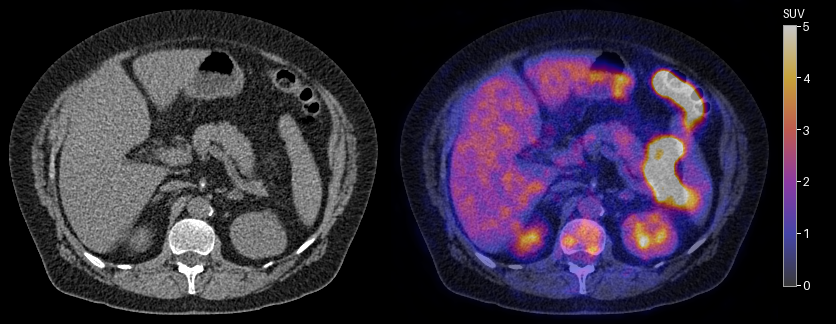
18F-FDG PET/CT, transverse slice; left: CT; right: fused PET/CT.
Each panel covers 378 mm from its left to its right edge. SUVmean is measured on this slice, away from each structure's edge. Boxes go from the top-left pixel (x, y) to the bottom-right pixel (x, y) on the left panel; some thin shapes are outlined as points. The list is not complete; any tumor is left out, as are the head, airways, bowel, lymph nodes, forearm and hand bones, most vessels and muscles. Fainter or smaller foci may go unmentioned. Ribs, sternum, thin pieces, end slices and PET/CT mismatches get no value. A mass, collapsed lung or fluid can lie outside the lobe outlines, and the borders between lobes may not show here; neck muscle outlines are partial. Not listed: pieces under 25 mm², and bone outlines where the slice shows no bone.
Abdomen.
Outlined structures:
- Left adrenal gland: (228, 190) to (242, 199)
- Right adrenal gland: (152, 194) to (162, 201)
- Left kidney: (229, 210) to (287, 258); SUVmean about 3.0
- Right kidney: (129, 228) to (150, 250); SUVmean about 3.6
- Liver: (58, 62) to (167, 252) and (132, 48) to (207, 109); SUVmean about 2.1
- Pancreas: (192, 122) to (254, 176) and (243, 179) to (267, 195); SUVmean about 1.6
- Spleen: (278, 114) to (322, 224); SUVmean about 1.4
- Stomach: (181, 50) to (244, 99); SUVmean about 2.2; within 1 cm of its outline or inside it: peak SUV 4.6 in this picture
- Aorta: (186, 196) to (210, 216); SUVmean about 1.4
- Inferior vena cava: (160, 180) to (182, 190)
- Portal and splenic vein: (158, 148) to (191, 164) and outline (211, 145) (227, 154) (237, 175) (244, 182) (242, 189) (235, 186) (225, 164) (209, 153) (208, 148); SUVmean about 1.4
- Left deep back muscles: (197, 270) to (260, 298); SUVmean about 0.7
- Right deep back muscles: (118, 273) to (185, 296); SUVmean about 0.6
- Left psoas: (215, 248) to (219, 255)
- Right psoas: (161, 244) to (168, 256)
- Vertebra: (168, 219) to (214, 253) and (178, 265) to (202, 293); SUVmean about 2.7
- Right ribs: (84, 253) to (103, 266) and (117, 265) to (130, 267)
- Left rib: (297, 237) to (314, 252)
Increased uptake in or close to the left kidney lies at (246, 231) to (258, 247) and (266, 232) to (272, 241); highest among them: peak over SUV 5, where the scale ends. Increased uptake in or close to the right kidney lies at (136, 235) to (144, 239); peak SUV 4.5 in this picture.
Further areas of uptake in the abdomen or pelvis: (253, 137) to (301, 205) and (262, 71) to (311, 125); brightest of these: peak over SUV 5, where the scale ends.